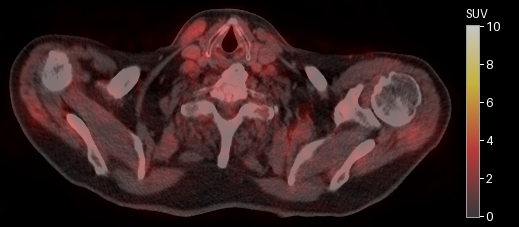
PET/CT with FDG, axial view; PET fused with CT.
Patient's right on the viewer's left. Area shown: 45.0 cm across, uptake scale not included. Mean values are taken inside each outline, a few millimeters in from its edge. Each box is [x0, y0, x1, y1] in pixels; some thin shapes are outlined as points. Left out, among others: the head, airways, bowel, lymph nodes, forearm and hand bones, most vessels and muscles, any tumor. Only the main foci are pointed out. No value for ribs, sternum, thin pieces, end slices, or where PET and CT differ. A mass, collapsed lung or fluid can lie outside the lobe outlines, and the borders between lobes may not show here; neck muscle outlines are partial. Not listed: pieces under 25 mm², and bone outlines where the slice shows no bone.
The slice passes through the lower neck.
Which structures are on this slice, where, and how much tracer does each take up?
Left thyroid lobe at [252, 47, 257, 60]. Left deep back muscles (part) [234, 121, 265, 160]: SUVmean about 0.8. Right deep back muscles (part), [185, 120, 218, 156], SUVmean about 0.9. The left clavicle is at [306, 66, 326, 91]. Right clavicle [95, 66, 139, 98]: SUVmean about 0.7. The left humerus is at [371, 72, 420, 126], SUVmean about 0.5. The right humerus is at [41, 51, 75, 94], SUVmean about 0.6. Left scapula [335, 84, 380, 127] and outline 367,139 374,142 373,147 352,163 346,179 338,187 330,189 334,174 352,150 and [290, 160, 298, 184]: SUVmean about 1.2. Right scapula, outline 67,114 80,118 87,126 106,165 105,173 96,171 86,142 69,123 and [137, 149, 143, 179], SUVmean about 1.3. The vertebrae (parts of three levels) are at [223, 64, 245, 77] and [193, 75, 267, 100] and outline 191,101 207,101 226,121 233,120 240,107 250,103 270,107 272,117 265,120 243,114 230,137 227,162 220,166 217,158 222,150 222,134 214,120 214,112 185,116 182,106, SUVmean about 1.8. The left rib is at [268, 107, 276, 115].